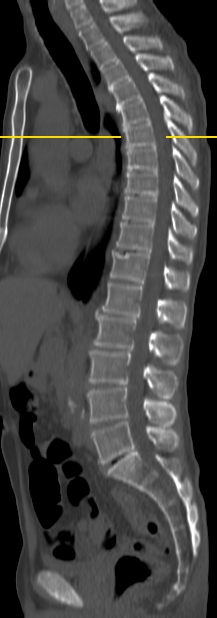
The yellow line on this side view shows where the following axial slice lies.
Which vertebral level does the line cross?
Level: T7.
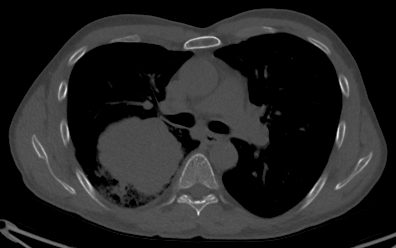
Axial CT, bone window.
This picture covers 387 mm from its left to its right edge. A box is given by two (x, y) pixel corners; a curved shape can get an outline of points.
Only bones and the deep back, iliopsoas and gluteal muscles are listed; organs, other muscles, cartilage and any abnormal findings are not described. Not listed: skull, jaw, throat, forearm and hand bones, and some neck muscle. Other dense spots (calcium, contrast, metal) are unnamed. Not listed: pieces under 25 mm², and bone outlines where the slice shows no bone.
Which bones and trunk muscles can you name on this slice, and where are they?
T7 at (178, 154)-(216, 188) and (177, 196)-(217, 213). Left rib 3: (268, 28)-(275, 32). Left rib 4: (309, 38)-(330, 55). Left rib 5: (340, 76)-(349, 97). Left rib 6: (335, 122)-(344, 148). Left rib 7 at (300, 177)-(325, 210). Right rib 3: (111, 36)-(136, 42). Right rib 4 at (67, 48)-(84, 65). Right rib 5 at (58, 82)-(66, 101). Right rib 6 at (60, 121)-(68, 146). Right rib 7 at (77, 171)-(106, 208). The right rib 8 is at (168, 187)-(177, 202). Sternum at (184, 36)-(220, 49). Left scapula at (335, 153)-(371, 188). The right scapula is at outline (34, 135) (42, 145) (54, 175) (69, 185) (75, 193) (69, 192) (52, 175) (44, 159) (36, 153) (32, 145) (32, 136). Left paraspinal muscles at (203, 206)-(240, 228). The right paraspinal muscles are at (158, 205)-(194, 226).